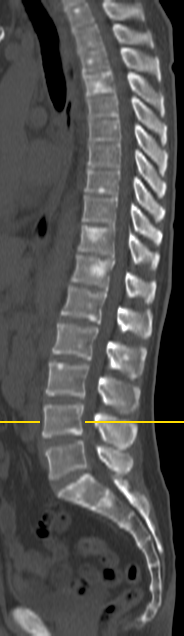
Sagittal CT along the spine; the yellow line, broken over the vertebra, marks the level of the next picture.
The line runs through the body of L4.
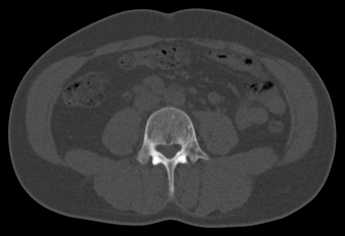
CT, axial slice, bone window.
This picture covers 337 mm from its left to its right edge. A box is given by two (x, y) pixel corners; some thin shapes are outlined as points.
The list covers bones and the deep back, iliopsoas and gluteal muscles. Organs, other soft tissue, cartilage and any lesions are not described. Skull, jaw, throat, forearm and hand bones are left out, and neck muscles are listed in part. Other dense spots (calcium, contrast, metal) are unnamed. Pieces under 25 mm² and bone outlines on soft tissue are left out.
On this slice:
- L4: (137, 108)-(208, 196)
- Left paraspinal muscles: (177, 163)-(247, 213)
- Right paraspinal muscles: (96, 166)-(165, 211)
- Left psoas muscle: (197, 110)-(235, 152)
- Right psoas muscle: (103, 109)-(141, 152)